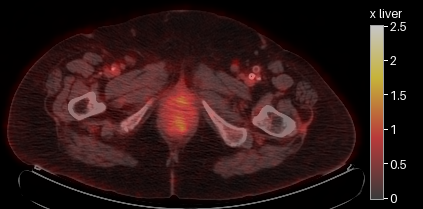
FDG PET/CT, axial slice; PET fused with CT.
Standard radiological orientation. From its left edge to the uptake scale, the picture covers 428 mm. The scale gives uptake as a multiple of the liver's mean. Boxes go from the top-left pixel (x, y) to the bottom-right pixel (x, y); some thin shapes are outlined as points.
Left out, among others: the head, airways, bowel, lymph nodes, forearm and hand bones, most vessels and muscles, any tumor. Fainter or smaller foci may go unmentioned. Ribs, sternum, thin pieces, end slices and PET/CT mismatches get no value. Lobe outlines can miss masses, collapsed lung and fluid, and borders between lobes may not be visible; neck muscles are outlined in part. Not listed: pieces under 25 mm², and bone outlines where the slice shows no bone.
The slice passes through the pelvis.
| Structure | Location | Uptake |
|---|---|---|
| left gluteus maximus | (216, 144) to (295, 176) | mean uptake 0.2 times the liver's |
| right gluteus maximus | (62, 131) to (132, 165) | mean uptake 0.2 times the liver's |
| left iliopsoas | (261, 95) to (271, 105) | - |
| left inferior pubic (ischiopubic) ramus and ischium | outline (202, 100) (227, 123) (245, 129) (246, 137) (241, 144) (231, 146) (225, 142) | mean uptake 0.4 times the liver's |
| right inferior pubic (ischiopubic) ramus and ischium | outline (149, 101) (151, 101) (150, 104) (138, 122) (131, 129) (123, 131) (121, 123) | - |
| left femur | (253, 105) to (295, 137) | mean uptake 0.2 times the liver's |
| right femur | (68, 92) to (105, 119) | mean uptake 0.3 times the liver's |